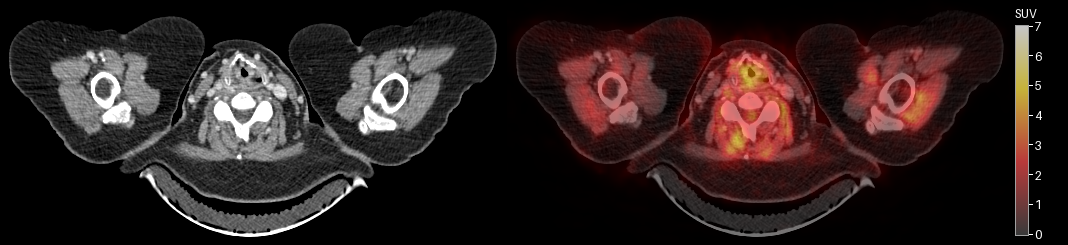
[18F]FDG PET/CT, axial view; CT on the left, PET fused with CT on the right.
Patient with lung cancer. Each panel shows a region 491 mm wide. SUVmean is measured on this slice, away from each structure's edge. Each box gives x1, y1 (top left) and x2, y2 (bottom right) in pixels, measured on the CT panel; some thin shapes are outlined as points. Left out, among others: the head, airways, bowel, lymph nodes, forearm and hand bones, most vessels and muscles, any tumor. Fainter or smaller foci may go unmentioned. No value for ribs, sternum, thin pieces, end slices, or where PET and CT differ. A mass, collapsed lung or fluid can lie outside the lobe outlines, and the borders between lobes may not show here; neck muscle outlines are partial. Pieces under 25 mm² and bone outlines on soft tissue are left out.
Middle of the neck.
Outlined structures:
Left clavicle: x1=359 y1=121 x2=367 y2=131
Left humerus: x1=366 y1=73 x2=407 y2=114; SUVmean 1.4
Right humerus: x1=91 y1=72 x2=120 y2=111; SUVmean 1.3
Left scapula: x1=365 y1=107 x2=395 y2=130; SUVmean 1.2
Right scapula: x1=102 y1=103 x2=129 y2=122
Cervical vertebrae (parts of two levels): x1=232 y1=93 x2=253 y2=108 and x1=214 y1=101 x2=238 y2=123 and x1=245 y1=101 x2=271 y2=124 and x1=217 y1=115 x2=227 y2=118 and x1=259 y1=115 x2=270 y2=120 and x1=234 y1=122 x2=248 y2=140
A focus of increased uptake lies in the middle of the neck, right of the midline, beside the spine, at x1=227 y1=134 x2=234 y2=144; peak SUV 4.9 in this picture. There is a focus of increased uptake in the middle of the neck, near the midline, in front of the spine (peak SUV 4.7 in this picture), at x1=234 y1=67 x2=245 y2=85.